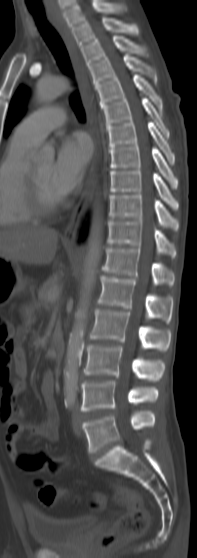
Sagittal CT following the curve of the spine, bone window.
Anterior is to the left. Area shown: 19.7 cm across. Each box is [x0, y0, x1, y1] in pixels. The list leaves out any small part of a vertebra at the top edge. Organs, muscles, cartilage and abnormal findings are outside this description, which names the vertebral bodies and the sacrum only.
T1: [65, 7, 81, 23]. T2: [73, 25, 92, 41]. T3: [82, 44, 101, 60]. T4 at [91, 61, 113, 80]. T5 at [98, 80, 122, 101]. T6: [103, 102, 129, 122]. T7: [109, 123, 136, 143]. T8 at [110, 147, 139, 167]. T9 at [110, 171, 140, 191]. T10: [110, 195, 141, 216]. The T11 vertebra is at [109, 222, 141, 245]. The T12 vertebra is at [104, 249, 138, 275]. L1 at [100, 279, 134, 305]. L2: [91, 309, 128, 338]. L3: [85, 345, 120, 374]. L4 at [82, 381, 114, 410]. L5 at [85, 417, 118, 451]. The sacrum and coccyx are at [95, 441, 173, 548].